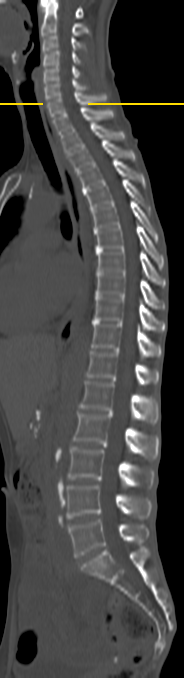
Sagittal CT along the spine; the yellow line, broken over the vertebra, marks the level of the next picture.
The line runs through the body of C7.
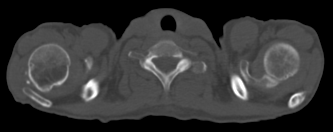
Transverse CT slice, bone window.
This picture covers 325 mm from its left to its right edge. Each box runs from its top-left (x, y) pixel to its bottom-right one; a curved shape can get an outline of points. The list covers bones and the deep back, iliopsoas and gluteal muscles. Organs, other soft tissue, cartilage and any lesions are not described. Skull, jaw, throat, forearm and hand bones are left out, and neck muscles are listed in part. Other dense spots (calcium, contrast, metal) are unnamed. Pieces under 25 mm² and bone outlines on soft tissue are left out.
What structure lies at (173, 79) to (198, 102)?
Left paraspinal muscles (part).
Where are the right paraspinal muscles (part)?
At (133, 75) to (158, 99).
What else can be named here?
Left clavicle: (231, 75) to (250, 100)
Part of T1: (193, 62) to (205, 71)
C7: outline (159, 42) (175, 43) (182, 49) (182, 58) (192, 63) (173, 77) (167, 91) (152, 71) (128, 54) (133, 51) (147, 55) (148, 49)
Right clavicle: (80, 79) to (98, 102)
Right scapula: (24, 88) to (51, 106)
Right humerus: (26, 43) to (70, 93)
Left humerus: (263, 42) to (300, 83)
Left scapula: outline (244, 65) (246, 65) (247, 71) (252, 78) (258, 79) (264, 74) (278, 84) (272, 87) (265, 87) (255, 83) (252, 79) (246, 81) (241, 74) (241, 68) and (288, 91) to (305, 107)